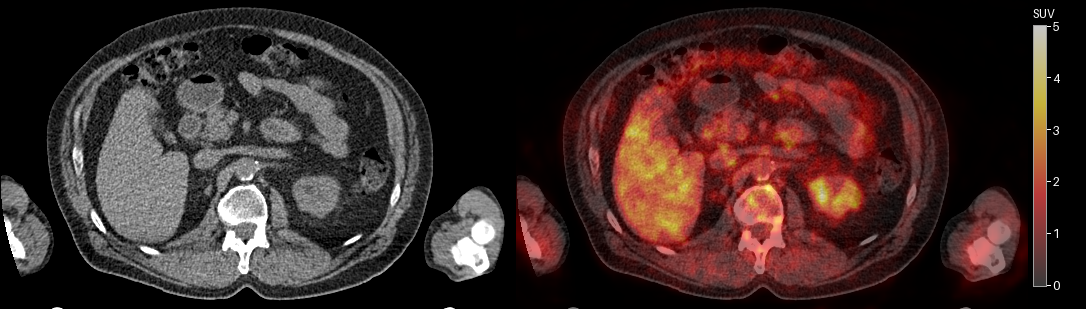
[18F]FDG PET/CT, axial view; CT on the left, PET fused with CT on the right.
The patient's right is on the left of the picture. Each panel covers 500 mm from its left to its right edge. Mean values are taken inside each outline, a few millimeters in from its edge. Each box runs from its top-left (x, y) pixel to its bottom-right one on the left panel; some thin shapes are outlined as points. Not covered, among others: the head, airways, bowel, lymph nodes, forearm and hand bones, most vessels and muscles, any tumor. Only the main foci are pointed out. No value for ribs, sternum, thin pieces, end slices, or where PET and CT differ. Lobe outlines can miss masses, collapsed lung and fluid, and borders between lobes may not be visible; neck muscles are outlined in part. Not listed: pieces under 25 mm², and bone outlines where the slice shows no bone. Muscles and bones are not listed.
Abdominal level.
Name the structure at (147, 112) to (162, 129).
Gallbladder.
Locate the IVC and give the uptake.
At (194, 149) to (222, 168); mean SUV 1.8.
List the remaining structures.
Aorta: (234, 156) to (257, 177); mean SUV 1.7
Left kidney: (292, 176) to (340, 217); mean SUV 2.8
Pancreas: (203, 105) to (231, 140); mean SUV 1.4
Liver: (95, 87) to (188, 241); mean SUV 2.4
Stomach with its contents: (177, 72) to (223, 111); mean SUV 0.7
On PET there is increased uptake at (304, 186) to (308, 200), in or next to the left kidney (SUV up to 4.6 here).